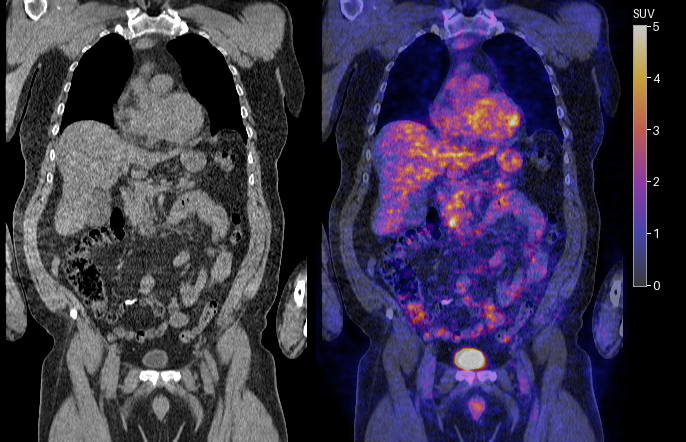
[18F]FDG PET/CT, coronal reformat; left: CT; right: fused PET/CT.
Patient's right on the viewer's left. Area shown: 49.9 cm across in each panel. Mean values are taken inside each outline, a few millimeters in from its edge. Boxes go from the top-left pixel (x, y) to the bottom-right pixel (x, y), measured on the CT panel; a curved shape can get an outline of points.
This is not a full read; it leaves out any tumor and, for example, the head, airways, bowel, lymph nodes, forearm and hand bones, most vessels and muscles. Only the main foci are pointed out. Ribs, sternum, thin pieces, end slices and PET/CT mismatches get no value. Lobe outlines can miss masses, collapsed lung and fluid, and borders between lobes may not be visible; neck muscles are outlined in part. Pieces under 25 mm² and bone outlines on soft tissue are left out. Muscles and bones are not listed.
The plane lies in the middle of the trunk.
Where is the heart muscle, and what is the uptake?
Outline (173, 90) (181, 90) (191, 94) (199, 101) (203, 109) (203, 124) (201, 128) (193, 138) (182, 143) (173, 143) (163, 138) (154, 115) (154, 112) (160, 114) (172, 135) (178, 135) (179, 137) (190, 132) (197, 121) (196, 110) (192, 103) (182, 96) (177, 96) (168, 102) (160, 100) (163, 94); mean SUV 2.4, similar to the liver.
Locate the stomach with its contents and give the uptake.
At (180, 152) to (205, 173); mean SUV 2.7, above the liver.
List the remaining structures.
Middle lobe of the right lung: (61, 90) to (120, 128); mean SUV 0.5, well below the liver
Right femoral vein: (108, 358) to (119, 389); mean SUV 1.1, below the liver
Pancreas: (124, 189) to (152, 235) and (176, 172) to (194, 190); mean SUV 2.4 away from the focus, similar to the liver
Upper lobe of the left lung: (168, 36) to (242, 132); mean SUV 0.5, well below the liver
Right ventricle: (139, 109) to (161, 141); mean SUV 2.3, similar to the liver
Left femoral vein: (200, 361) to (210, 381)
Upper lobe of the right lung: (68, 34) to (131, 96); mean SUV 0.5, well below the liver
Left ventricle: (155, 97) to (196, 136); mean SUV 2.7, above the liver
Bladder: (143, 350) to (167, 366); peak above the display maximum of SUV 5
Right external iliac or femoral artery: (101, 343) to (116, 387); mean SUV 0.9, below the liver
Right atrium: (112, 90) to (146, 139); mean SUV 1.9, similar to the liver
Liver: (54, 120) to (178, 235); mean SUV 2.2
Pulmonary trunk: (150, 75) to (171, 93); mean SUV 2.1, similar to the liver
Aorta: (130, 67) to (154, 104); mean SUV 2.0, similar to the liver
Portal or splenic vein: (131, 180) to (171, 196) and (121, 167) to (128, 173); mean SUV 1.9, similar to the liver
Left external iliac or femoral artery: (204, 348) to (217, 379)
Gallbladder: (86, 189) to (111, 226); mean SUV 1.1, below the liver
Lower lobe of the left lung: (230, 125) to (246, 141)
There is a focus of increased uptake in the pancreas (peak above the display maximum of SUV 5), at (133, 217) to (139, 226).